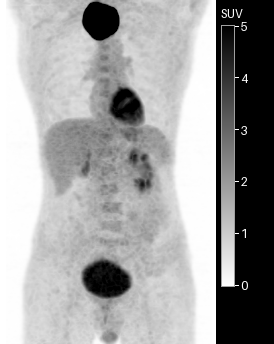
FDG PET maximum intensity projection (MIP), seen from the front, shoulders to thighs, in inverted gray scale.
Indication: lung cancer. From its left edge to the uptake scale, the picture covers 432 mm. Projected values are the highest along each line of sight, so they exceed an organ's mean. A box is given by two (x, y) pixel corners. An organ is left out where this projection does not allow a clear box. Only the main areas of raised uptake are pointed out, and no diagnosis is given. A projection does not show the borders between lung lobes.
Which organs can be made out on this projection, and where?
| Structure | Location | Uptake |
|---|---|---|
| heart | (87, 74)-(146, 129) | peak above SUV 5, the top of the scale |
| liver | (43, 116)-(129, 197) | projected value about SUV 2.1 |
| spleen | (126, 124)-(169, 168) | projected value about SUV 1.8 |
| left kidney | (122, 139)-(158, 197) | peak SUV 4.6 in this picture |
| urinary bladder | (80, 260)-(131, 300) | peak above SUV 5, the top of the scale |
Increased uptake at the levels from the lower neck down to the chest, near the midline covers (81, 0)-(119, 42) (peak above SUV 5, the top of the scale).